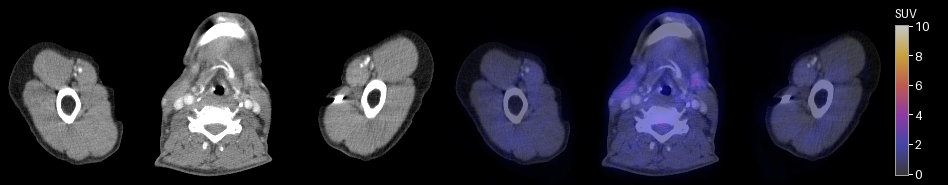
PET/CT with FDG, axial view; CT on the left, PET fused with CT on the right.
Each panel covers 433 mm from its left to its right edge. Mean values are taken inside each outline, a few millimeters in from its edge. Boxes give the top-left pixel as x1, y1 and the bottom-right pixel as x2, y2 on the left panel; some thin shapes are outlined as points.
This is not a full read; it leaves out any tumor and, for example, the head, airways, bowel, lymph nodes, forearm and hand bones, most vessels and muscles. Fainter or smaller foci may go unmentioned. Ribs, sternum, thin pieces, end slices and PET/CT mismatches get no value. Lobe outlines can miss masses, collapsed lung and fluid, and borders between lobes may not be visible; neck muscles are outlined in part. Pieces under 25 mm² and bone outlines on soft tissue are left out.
Level of the middle cervical spine.
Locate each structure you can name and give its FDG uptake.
| Structure | Location | Uptake |
|---|---|---|
| left humerus | x1=361 y1=79 x2=385 y2=118 | SUVmean 0.9 |
| right humerus | x1=57 y1=88 x2=79 y2=123 | SUVmean 0.6 |
| cervical vertebra | x1=188 y1=107 x2=241 y2=141 | SUVmean 1.8 |